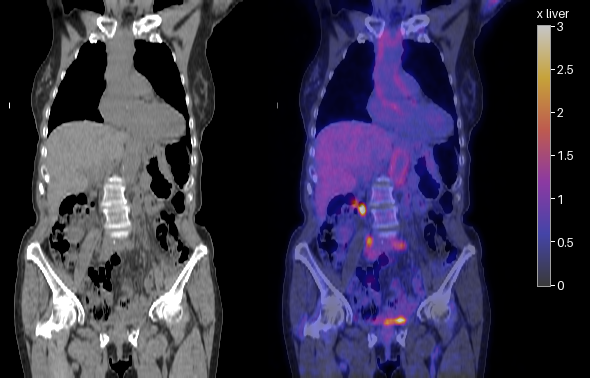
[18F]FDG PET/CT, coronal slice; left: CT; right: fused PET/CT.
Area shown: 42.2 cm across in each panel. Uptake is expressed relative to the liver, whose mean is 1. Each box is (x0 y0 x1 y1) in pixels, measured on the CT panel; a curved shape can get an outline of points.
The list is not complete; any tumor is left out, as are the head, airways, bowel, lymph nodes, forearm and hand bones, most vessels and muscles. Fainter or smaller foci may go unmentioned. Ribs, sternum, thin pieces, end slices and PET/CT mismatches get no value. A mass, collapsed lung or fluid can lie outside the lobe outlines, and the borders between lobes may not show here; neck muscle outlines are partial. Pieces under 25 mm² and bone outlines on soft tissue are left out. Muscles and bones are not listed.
The plane lies in the front part of the trunk.
The bladder is at (108 316 138 324), peak above the display maximum of 3 x liver. Right kidney: (66 225 73 236). The liver is at (47 122 128 215) and (137 141 149 146), here 1.0 times the whole liver's mean. Lower lobe of the left lung at (184 137 189 146). Lower lobe of the right lung, (48 100 91 130), about 0.2 x liver. Middle lobe of the right lung, (56 87 103 121), about 0.3 x liver. Upper lobe of the left lung (134 41 188 121): about 0.2 x liver. Upper lobe of the right lung (60 41 105 86): about 0.2 x liver. Stomach with its contents (143 144 173 199): about 0.6 x liver. The heart muscle is at outline 143,100 158,100 159,103 166,103 172,109 177,109 185,125 183,133 180,136 171,136 171,134 177,134 181,130 180,119 175,115 174,111 164,108 163,105 156,105 155,108 143,108 and outline 135,112 143,112 147,121 150,122 154,128 157,128 162,134 168,134 168,136 157,136 152,130 143,127 136,118, about 0.7 x liver. Right atrium (98 91 127 127): about 0.8 x liver. Left ventricle, (135 103 180 136), about 0.7 x liver. Right ventricle (122 112 156 136): about 0.7 x liver. Aorta (105 47 134 102) and (122 147 139 180): about 0.8 x liver. Left common iliac artery at (127 241 133 249). Left iliac or femoral artery at (153 287 155 293). Right iliac artery: (99 250 111 258) and (83 278 87 280). Left iliac vein: (113 241 127 249). Left external iliac or femoral vein: (152 291 156 296). The right common iliac vein is at (102 241 112 249). Right iliac vein at (79 284 83 293). The IVC is at (94 166 103 180). Portal or splenic vein at (140 178 147 186). Pulmonary trunk, (131 72 150 99), about 0.7 x liver.
Increased uptake in or close to the bladder lies at (118 319 136 324); peak above the display maximum of 3 x liver.
There is increased uptake at (90 203 97 215), (99 237 102 243) and (86 200 87 205) (highest among them: peak above the display maximum of 3 x liver).